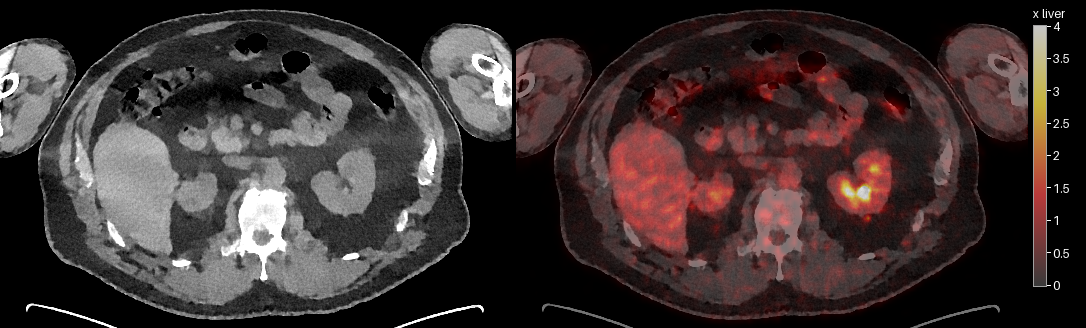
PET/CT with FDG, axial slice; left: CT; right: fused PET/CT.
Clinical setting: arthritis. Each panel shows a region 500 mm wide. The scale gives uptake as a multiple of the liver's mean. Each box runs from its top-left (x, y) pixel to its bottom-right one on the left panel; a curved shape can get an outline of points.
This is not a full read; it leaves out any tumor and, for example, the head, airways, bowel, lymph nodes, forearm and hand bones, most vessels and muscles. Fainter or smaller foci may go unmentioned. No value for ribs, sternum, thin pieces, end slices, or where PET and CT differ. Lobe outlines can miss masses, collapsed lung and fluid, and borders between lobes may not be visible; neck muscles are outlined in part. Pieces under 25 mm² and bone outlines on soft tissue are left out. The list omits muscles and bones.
Abdomen.
Left kidney, (312, 150) to (375, 215), about 1.6 x liver. The right kidney is at (173, 171) to (215, 212), about 1.2 x liver. The liver is at (93, 122) to (175, 252), mean uptake on this slice 1.0 times the whole liver's mean. The pancreas is at (210, 121) to (246, 150), about 0.5 x liver. Aorta, (262, 164) to (286, 187), about 0.9 x liver. IVC: (224, 156) to (249, 167).
Increased uptake in or close to the left kidney lies at (325, 181) to (361, 206) and (353, 164) to (363, 173); brightest of these: peak above the display maximum of 4 x liver.